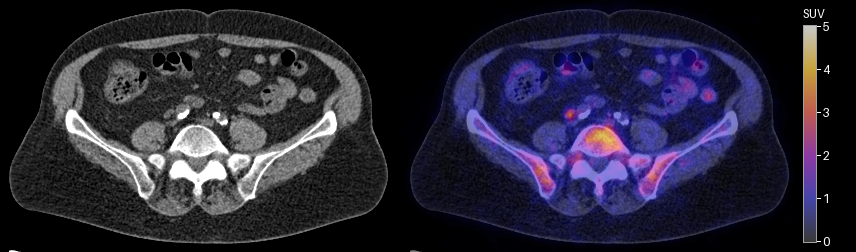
18F-FDG PET/CT, axial view; left: CT; right: fused PET/CT.
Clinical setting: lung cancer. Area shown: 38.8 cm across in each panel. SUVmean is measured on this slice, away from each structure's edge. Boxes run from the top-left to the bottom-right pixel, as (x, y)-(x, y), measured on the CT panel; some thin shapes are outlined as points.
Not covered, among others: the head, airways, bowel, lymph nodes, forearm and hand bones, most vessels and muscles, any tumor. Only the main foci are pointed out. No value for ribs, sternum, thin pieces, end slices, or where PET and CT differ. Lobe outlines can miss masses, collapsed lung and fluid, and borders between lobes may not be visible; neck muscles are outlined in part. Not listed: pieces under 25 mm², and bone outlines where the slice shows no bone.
The slice passes through the pelvis.
| Structure | Location | Uptake |
|---|---|---|
| left iliac artery | (213, 113)-(228, 124) | - |
| right common iliac artery | (175, 103)-(189, 118) | - |
| left iliac vein | (199, 117)-(214, 127) | - |
| right common iliac vein | (169, 119)-(177, 124) | - |
| left deep back muscles | (204, 184)-(237, 212) | SUVmean about 0.6 |
| right deep back muscles | (153, 179)-(192, 213) | SUVmean about 0.6 |
| left gluteus medius | (259, 136)-(329, 190) | SUVmean about 0.8 |
| right gluteus medius | outline (70, 136) (92, 143) (125, 165) (131, 174) (132, 186) (79, 153) (70, 144) | SUVmean about 0.6 |
| left psoas | (230, 117)-(263, 149) | SUVmean about 0.8 |
| left iliopsoas | (261, 147)-(274, 152) | - |
| right psoas | (133, 122)-(163, 149) | SUVmean about 0.8 |
| right iliacus | (107, 140)-(131, 152) | - |
| left ilium | outline (329, 110) (335, 116) (334, 132) (316, 136) (273, 159) (258, 179) (254, 196) (244, 201) (238, 184) (249, 172) (255, 157) (289, 147) (317, 125) | SUVmean about 1.8 |
| right ilium | outline (70, 108) (77, 111) (99, 139) (145, 163) (146, 173) (154, 184) (148, 198) (139, 195) (135, 177) (120, 159) (85, 136) (67, 129) (66, 114) | SUVmean about 1.9 |
| sacrum | (227, 154)-(249, 172) and (149, 154)-(165, 169) | SUVmean about 1.8 |
| vertebra | (170, 125)-(226, 156) and outline (183, 165) (196, 174) (202, 173) (211, 165) (222, 176) (203, 181) (200, 184) (202, 192) (195, 195) (195, 184) (191, 179) (186, 176) (175, 178) (176, 171) | SUVmean about 2.8 |